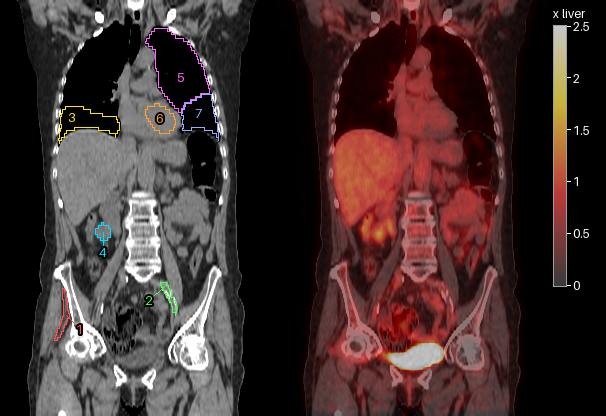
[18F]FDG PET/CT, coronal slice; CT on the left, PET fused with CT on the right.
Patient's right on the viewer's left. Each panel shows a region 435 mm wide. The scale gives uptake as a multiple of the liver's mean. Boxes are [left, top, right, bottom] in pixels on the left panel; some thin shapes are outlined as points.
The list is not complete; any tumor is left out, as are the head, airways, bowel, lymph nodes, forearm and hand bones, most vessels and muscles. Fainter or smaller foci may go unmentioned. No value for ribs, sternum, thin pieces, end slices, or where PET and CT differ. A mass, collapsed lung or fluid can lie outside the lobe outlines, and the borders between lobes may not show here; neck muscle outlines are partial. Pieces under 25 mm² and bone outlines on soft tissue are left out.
The plane lies in the middle of the trunk.
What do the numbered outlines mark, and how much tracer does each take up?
1: right gluteus minimus
2: left iliac artery
3: lower lobe of the right lung, about 0.2 x liver
4: right kidney
5: upper lobe of the left lung, about 0.2 x liver
6: left ventricle, about 0.6 x liver
7: lower lobe of the left lung, about 0.1 x liver
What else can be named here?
Left adrenal: [158, 169, 168, 190]
Bladder: [116, 344, 163, 368]; peak above the display maximum of 2.5 x liver
Liver: [57, 128, 136, 224]; mean uptake on this slice 1.0 times the whole liver's mean
Middle lobe of the right lung: [61, 94, 117, 115]; about 0.2 x liver
Upper lobe of the right lung: [64, 16, 130, 99]; about 0.2 x liver
Pancreas: [167, 172, 183, 187]
Stomach with its contents: [152, 141, 187, 165]; about 0.6 x liver
Heart muscle: outline 159,100 170,103 179,113 181,119 179,130 176,131 174,137 167,137 166,140 161,140 160,137 151,137 147,130 146,119 153,130 158,131 159,134 169,134 170,131 174,130 176,124 174,113 170,112 170,109 166,108 165,105 160,105
Right atrium: [117, 100, 144, 133]; about 0.7 x liver
Right ventricle: [139, 128, 148, 137]
Aorta: [138, 153, 153, 187] and [137, 50, 154, 68] and [134, 97, 144, 108]; about 0.7 x liver
Right iliac artery: [118, 278, 127, 287]
Right external iliac artery: [97, 307, 102, 315]
Left iliac vein: [149, 278, 160, 287]
Left external iliac vein: [173, 313, 178, 324]
Right iliac vein: [119, 269, 126, 281]
Right external iliac vein: [95, 316, 99, 324]
IVC: [122, 131, 135, 149] and [119, 163, 128, 187]
Pulmonary artery: [131, 72, 154, 90]; about 0.7 x liver
Left gluteus medius: [216, 282, 230, 349]; about 0.2 x liver
Right gluteus medius: [42, 285, 60, 343]; about 0.2 x liver
Left gluteus minimus: [205, 300, 217, 352]; about 0.2 x liver
Left iliopsoas muscle: outline 161,228 179,272 183,307 188,307 189,303 196,299 199,291 202,290 202,285 206,282 204,299 184,324 180,321 177,303 172,296 172,291 169,290 165,274 161,249 and [193, 375, 205, 390]; about 0.2 x liver
Right iliopsoas muscle: outline 122,235 124,235 123,255 118,271 105,296 96,307 93,324 87,324 78,306 73,285 76,285 87,300 94,299 100,278 117,244 120,243 and [64, 360, 77, 377]; about 0.3 x liver
Left iliac bone and acetabulum: outline 213,266 219,269 220,277 217,278 206,310 206,318 202,328 203,343 187,343 176,353 176,362 171,362 168,356 170,344 177,332 180,331 180,328 186,325 199,307 202,306; about 0.3 x liver
Left pubis: [141, 369, 154, 390]
Right iliac bone and acetabulum: outline 63,263 69,263 72,290 83,321 90,325 91,328 94,328 94,331 102,338 105,347 105,352 102,353 102,356 91,356 89,344 82,340 81,337 73,337 70,334 72,319 67,294 61,278 54,277 55,269 58,269; about 0.5 x liver
Right pubis: [114, 366, 126, 384]
Left clavicle: [167, 9, 175, 21]
Right clavicle: [95, 13, 102, 21]
Left femur: [180, 341, 207, 371]; about 0.2 x liver
Right femur: [66, 338, 88, 359] and [59, 410, 64, 415]; about 0.3 x liver
Vertebrae (parts of 7 levels): [128, 0, 143, 5] and [133, 6, 137, 8] and [137, 191, 145, 196] and [127, 200, 156, 221] and [127, 222, 158, 243] and [127, 244, 160, 265] and [133, 266, 159, 281]; about 0.6 x liver
Right ribs: [94, 28, 101, 37] and [78, 44, 83, 49] and [67, 59, 72, 68] and [62, 78, 65, 83] and [59, 94, 62, 102] and [56, 109, 60, 118] and [55, 125, 59, 133] and [54, 147, 57, 152] and [53, 169, 55, 177]
Left ribs: [169, 28, 179, 33] and [188, 41, 193, 46] and [200, 59, 206, 65] and [207, 75, 212, 83] and [212, 94, 215, 102] and [215, 106, 218, 118] and [218, 125, 222, 133] and [221, 147, 225, 155] and [224, 169, 226, 177]